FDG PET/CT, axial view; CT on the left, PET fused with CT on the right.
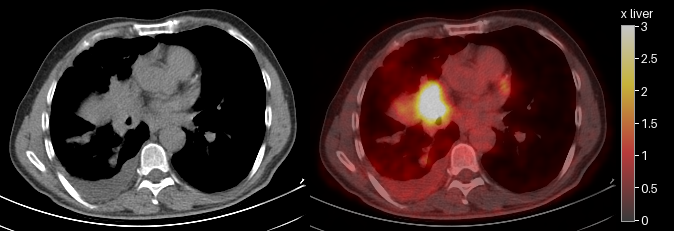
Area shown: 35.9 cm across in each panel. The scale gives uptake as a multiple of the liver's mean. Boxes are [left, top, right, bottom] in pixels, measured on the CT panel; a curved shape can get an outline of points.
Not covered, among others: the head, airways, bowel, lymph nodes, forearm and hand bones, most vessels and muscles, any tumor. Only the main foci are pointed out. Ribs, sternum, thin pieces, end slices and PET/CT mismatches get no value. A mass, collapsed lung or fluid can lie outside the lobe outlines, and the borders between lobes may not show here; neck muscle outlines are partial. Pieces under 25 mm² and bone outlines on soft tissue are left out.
The slice passes through the chest.
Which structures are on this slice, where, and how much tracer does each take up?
On this slice:
- Left lower lobe: [172, 117, 263, 192]; mean uptake 0.3 times the liver's
- Right lower lobe: [52, 113, 148, 180]; mean uptake 0.7 times the liver's
- Right middle lobe: [54, 39, 144, 112]; mean uptake 0.6 times the liver's
- Left upper lobe: [158, 26, 264, 130]; mean uptake 0.2 times the liver's
- Right upper lobe: [50, 97, 72, 124] and [136, 36, 156, 53] and [95, 39, 117, 47]
- Left atrium: [152, 98, 183, 117]
- Right atrium: [132, 58, 144, 75]
- Aorta: [139, 67, 173, 92] and [159, 126, 185, 151]; mean uptake 0.7 times the liver's
- Junction of the right ventricular outflow tract and the main pulmonary artery: [165, 47, 194, 79]; mean uptake 0.7 times the liver's
- Left deep back muscles: [160, 188, 194, 206]; mean uptake 0.3 times the liver's
- Right deep back muscles: [124, 189, 151, 208]; mean uptake 0.5 times the liver's
- Right scapula: [27, 151, 44, 170]
- Sternum: [136, 21, 171, 34]
- Vertebra: [141, 144, 167, 174] and [139, 179, 172, 194]; mean uptake 0.9 times the liver's
- Right ribs: [47, 83, 54, 103] and [42, 114, 47, 130] and [45, 140, 53, 159] and [59, 175, 93, 207]
- Left ribs: [231, 32, 253, 49] and [263, 71, 269, 89] and [265, 107, 270, 127] and [250, 146, 264, 176] and [171, 173, 179, 182]
An area of increased uptake lies in the chest, right of the midline, next to the right middle lobe and the right lower lobe, covering [88, 79, 140, 127]; peak above 3 times the liver's mean, the top of the scale.